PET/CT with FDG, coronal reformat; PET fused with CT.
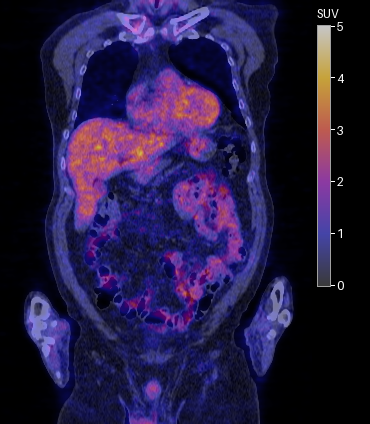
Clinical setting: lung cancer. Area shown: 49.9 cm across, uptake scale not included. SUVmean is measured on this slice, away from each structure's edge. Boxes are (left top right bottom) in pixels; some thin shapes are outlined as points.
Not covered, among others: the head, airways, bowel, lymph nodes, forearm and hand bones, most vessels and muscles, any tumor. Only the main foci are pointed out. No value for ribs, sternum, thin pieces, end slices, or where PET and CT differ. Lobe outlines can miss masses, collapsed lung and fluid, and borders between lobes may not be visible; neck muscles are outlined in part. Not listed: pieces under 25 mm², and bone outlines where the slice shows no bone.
The plane lies in the front part of the trunk.
| Structure | Location | Uptake |
|---|---|---|
| gallbladder | (93 180 106 202) | mean SUV 2.0 |
| liver | (65 118 178 232) | mean SUV 2.5 |
| middle lobe of the right lung | (75 86 128 125) | mean SUV 0.6 |
| upper lobe of the left lung | outline 188,39 207,39 222,49 229,66 231,87 234,90 234,97 245,127 232,117 232,111 217,93 195,82 171,61 169,47 172,45 177,47 | mean SUV 0.4 |
| upper lobe of the right lung | (82 43 135 85) | mean SUV 0.4 |
| pancreas | (153 176 162 187) and (165 167 177 175) | - |
| stomach with its contents | (188 135 215 160) and (135 158 170 183) | mean SUV 1.7 |
| heart muscle | (169 86 218 132) | mean SUV 2.4 |
| right atrium | (126 84 150 130) | mean SUV 1.7 |
| left ventricle | (182 92 213 125) | mean SUV 2.4 |
| right ventricle | (150 77 182 134) | mean SUV 2.0 |
| pulmonary artery | (159 69 177 80) | mean SUV 1.6 |
| left clavicle | (170 8 207 35) | mean SUV 1.1 |
| right clavicle | (118 13 144 35) | mean SUV 1.6 |
| sternum | (138 28 153 42) and (161 28 166 35) | - |
| right ribs | (104 41 111 46) and (86 51 93 57) and (80 66 85 74) and (76 88 79 98) and (72 113 76 119) and (63 129 67 138) and (61 158 64 168) | - |
| left ribs | (205 36 213 40) and (221 43 227 50) and (228 58 232 65) and (232 81 237 89) and (238 99 243 108) and (244 118 249 127) and (251 141 254 151) and (247 173 253 179) | - |